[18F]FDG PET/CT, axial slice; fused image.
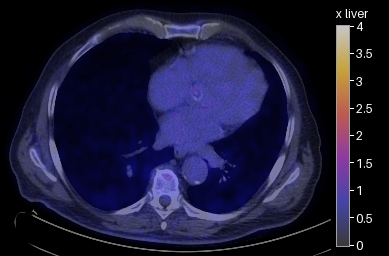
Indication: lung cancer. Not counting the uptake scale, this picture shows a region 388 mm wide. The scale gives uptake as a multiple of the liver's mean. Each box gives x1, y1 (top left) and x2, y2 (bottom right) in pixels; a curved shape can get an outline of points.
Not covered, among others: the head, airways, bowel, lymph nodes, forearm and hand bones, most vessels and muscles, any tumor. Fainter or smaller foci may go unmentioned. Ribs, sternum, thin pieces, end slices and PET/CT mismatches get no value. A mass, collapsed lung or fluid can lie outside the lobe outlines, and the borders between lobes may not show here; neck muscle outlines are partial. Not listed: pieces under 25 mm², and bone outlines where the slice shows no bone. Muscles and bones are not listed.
Chest.
On this slice:
Left lower lobe: x1=188 y1=133 x2=278 y2=212; mean uptake 0.4 times the liver's
Right lower lobe: x1=55 y1=116 x2=172 y2=208; mean uptake 0.4 times the liver's
Right middle lobe: x1=55 y1=33 x2=167 y2=126; mean uptake 0.2 times the liver's
Left upper lobe: outline 252,52 276,70 285,92 286,128 280,148 276,133 255,133 244,139 229,139 258,117 272,87 268,73; mean uptake 0.2 times the liver's
Myocardium: outline 244,68 255,69 262,75 266,84 265,98 259,112 250,121 235,131 227,132 226,126 242,118 254,106 259,91 258,84 252,76 245,76 221,93 208,91 206,88 229,73; mean uptake 0.7 times the liver's
Left atrium: x1=162 y1=109 x2=221 y2=147; mean uptake 0.8 times the liver's
Right atrium: x1=148 y1=65 x2=190 y2=111; mean uptake 0.8 times the liver's
Left ventricle: x1=201 y1=77 x2=258 y2=126; mean uptake 0.7 times the liver's
Right ventricle: x1=179 y1=45 x2=248 y2=87; mean uptake 0.7 times the liver's
Aorta: x1=182 y1=156 x2=207 y2=183; mean uptake 0.7 times the liver's